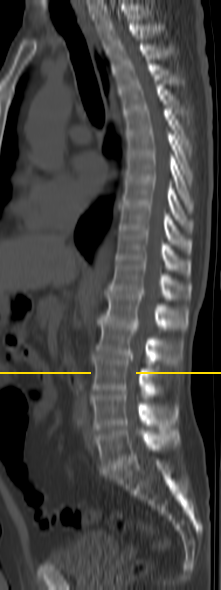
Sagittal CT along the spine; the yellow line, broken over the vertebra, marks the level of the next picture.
The line crosses the L3 vertebral body.
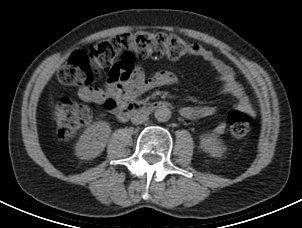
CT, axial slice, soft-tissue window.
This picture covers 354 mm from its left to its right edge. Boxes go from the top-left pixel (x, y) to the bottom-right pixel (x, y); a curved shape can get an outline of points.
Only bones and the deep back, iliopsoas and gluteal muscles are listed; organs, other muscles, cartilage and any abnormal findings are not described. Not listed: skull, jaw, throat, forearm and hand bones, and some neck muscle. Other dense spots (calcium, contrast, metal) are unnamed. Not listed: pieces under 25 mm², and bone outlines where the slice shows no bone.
On this slice:
Part of L2: (139, 167) to (144, 174) and (157, 169) to (159, 176)
L3 vertebra: outline (147, 127) (160, 127) (168, 132) (171, 138) (170, 162) (191, 176) (172, 172) (161, 179) (160, 169) (156, 167) (147, 187) (148, 175) (143, 166) (133, 174) (124, 164) (111, 163) (113, 160) (132, 156) (138, 137)
Left deep back muscles: (153, 177) to (205, 206)
Right deep back muscles: (91, 169) to (143, 204)
Left psoas: (175, 131) to (191, 165)
Right psoas: (107, 128) to (132, 158)